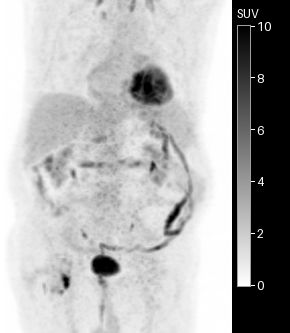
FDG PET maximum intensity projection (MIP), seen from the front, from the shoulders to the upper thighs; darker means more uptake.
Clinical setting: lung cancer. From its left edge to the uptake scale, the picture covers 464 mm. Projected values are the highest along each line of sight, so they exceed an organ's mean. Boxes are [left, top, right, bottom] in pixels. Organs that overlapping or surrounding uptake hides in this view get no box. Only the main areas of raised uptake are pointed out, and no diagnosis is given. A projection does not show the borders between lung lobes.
[{"structure": "heart", "location": "[85, 55, 174, 113]", "uptake": "peak over SUV 10, where the scale ends"}, {"structure": "liver", "location": "[22, 93, 132, 168]", "uptake": "projected value about SUV 2.6"}, {"structure": "spleen", "location": "[140, 97, 194, 152]", "uptake": "projected value about SUV 2.3"}, {"structure": "left kidney", "location": "[137, 137, 172, 188]", "uptake": "peak SUV 8.6 in this picture"}, {"structure": "right kidney", "location": "[45, 140, 76, 188]", "uptake": "peak SUV 5.7 in this picture"}, {"structure": "urinary bladder", "location": "[88, 251, 121, 278]", "uptake": "peak over SUV 10, where the scale ends"}]
There is a focus of increased uptake over the right hip bone (peak over SUV 10, where the scale ends), at [59, 272, 70, 290]. There is a focus of increased uptake over the pancreas (peak SUV 5.9 in this picture), at [155, 122, 165, 131]. A focus of increased uptake lies in the lower neck, right of the midline, at [95, 0, 103, 6]; peak SUV 5.5 in this picture. A focus of increased uptake lies over the right femur, at [57, 289, 63, 294]; peak SUV 5.5 in this picture. There is a focus of increased uptake over the portal and splenic vein (peak SUV 5.2 in this picture), at [149, 120, 155, 128]. A focus of increased uptake lies in the lower neck or upper chest, near the midline, at [128, 0, 136, 12]; peak SUV 5.1 in this picture.
Further increased uptake at [162, 195, 188, 236], [79, 161, 105, 168] and [145, 239, 167, 252] (brightest of these: peak over SUV 10, where the scale ends) lies outside the named organs, though on this projection it may overlap them. There is also increased uptake at [149, 129, 168, 161], [168, 134, 188, 173] and [43, 155, 53, 171] on this projection (brightest of these: peak SUV 7.3 in this picture).